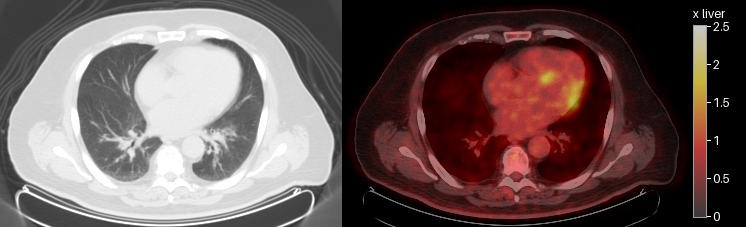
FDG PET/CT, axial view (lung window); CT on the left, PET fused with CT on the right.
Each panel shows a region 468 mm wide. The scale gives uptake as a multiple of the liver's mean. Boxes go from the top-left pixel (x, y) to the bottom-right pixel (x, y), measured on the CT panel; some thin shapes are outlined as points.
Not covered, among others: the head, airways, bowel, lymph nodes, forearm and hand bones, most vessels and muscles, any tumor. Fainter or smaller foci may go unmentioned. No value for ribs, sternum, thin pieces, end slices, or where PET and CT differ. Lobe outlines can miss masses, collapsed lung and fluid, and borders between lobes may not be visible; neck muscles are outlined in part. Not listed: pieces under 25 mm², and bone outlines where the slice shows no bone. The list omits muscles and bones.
Thoracic level.
Outlined structures:
- Left lower lobe: (193, 110) to (261, 180); mean uptake 0.4 times the liver's
- Right lower lobe: (76, 96) to (161, 182); mean uptake 0.4 times the liver's
- Right middle lobe: (78, 43) to (157, 111); mean uptake 0.3 times the liver's
- Left upper lobe: outline (207, 38) (233, 41) (251, 56) (262, 83) (263, 105) (261, 109) (245, 111) (229, 120) (214, 121) (233, 107) (241, 83) (242, 69) (237, 56) (232, 51) (205, 41); mean uptake 0.3 times the liver's
- Myocardium: outline (217, 52) (227, 53) (235, 59) (238, 65) (238, 80) (226, 105) (219, 112) (209, 115) (206, 111) (216, 104) (227, 90) (231, 75) (228, 64) (222, 59) (215, 59) (206, 66) (194, 83) (187, 82) (185, 78) (205, 58); mean uptake 1.2 times the liver's
- Left atrium: (152, 97) to (204, 134); mean uptake 0.9 times the liver's
- Right atrium: (137, 65) to (163, 105); mean uptake 0.8 times the liver's
- Left ventricle: (182, 60) to (230, 111); mean uptake 0.9 times the liver's
- Right ventricle: (158, 48) to (212, 77); mean uptake 0.7 times the liver's
- Aorta: (182, 135) to (204, 157) and (166, 81) to (177, 93); mean uptake 0.9 times the liver's
There is a focus of increased uptake in the chest, left of the midline, next to the left upper lobe and the myocardium (peak uptake 1.8 times the liver's mean), at (227, 102) to (232, 109).